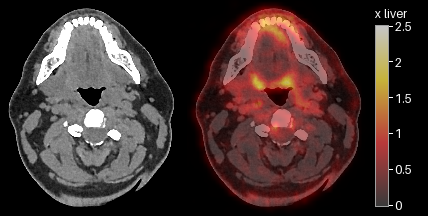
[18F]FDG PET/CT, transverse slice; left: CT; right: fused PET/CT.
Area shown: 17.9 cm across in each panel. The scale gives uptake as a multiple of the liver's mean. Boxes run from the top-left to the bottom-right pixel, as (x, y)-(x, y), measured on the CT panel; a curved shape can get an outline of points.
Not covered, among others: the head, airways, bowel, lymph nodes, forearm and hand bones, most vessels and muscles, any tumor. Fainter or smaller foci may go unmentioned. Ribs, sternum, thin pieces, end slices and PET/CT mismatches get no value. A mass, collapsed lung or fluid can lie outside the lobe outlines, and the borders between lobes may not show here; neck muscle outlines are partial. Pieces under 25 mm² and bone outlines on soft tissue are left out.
Level of the upper cervical spine.
The cervical vertebrae (parts of two levels) are at (88, 110)-(104, 119) and outline (105, 118) (110, 120) (108, 128) (119, 129) (121, 137) (118, 140) (106, 140) (95, 151) (86, 145) (81, 136) (69, 134) (69, 127) (76, 124) (82, 127) (82, 134) (86, 140) (92, 144) (101, 143) (108, 136) (108, 129) (100, 128).
A focus of increased uptake lies at the level of the upper neck, near the midline, in front of the spine, at (92, 77)-(105, 87); up to 2.0 x liver. Focal uptake at the level of the upper neck, right of the midline, in front of the spine, at (66, 76)-(76, 88): up to 1.9 x liver. A focus of increased uptake lies at the level of the upper neck, over 4 cm in front of the spine, near the midline, at (75, 19)-(95, 38); up to 1.6 x liver.